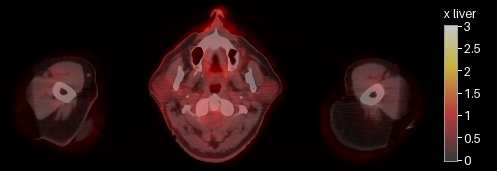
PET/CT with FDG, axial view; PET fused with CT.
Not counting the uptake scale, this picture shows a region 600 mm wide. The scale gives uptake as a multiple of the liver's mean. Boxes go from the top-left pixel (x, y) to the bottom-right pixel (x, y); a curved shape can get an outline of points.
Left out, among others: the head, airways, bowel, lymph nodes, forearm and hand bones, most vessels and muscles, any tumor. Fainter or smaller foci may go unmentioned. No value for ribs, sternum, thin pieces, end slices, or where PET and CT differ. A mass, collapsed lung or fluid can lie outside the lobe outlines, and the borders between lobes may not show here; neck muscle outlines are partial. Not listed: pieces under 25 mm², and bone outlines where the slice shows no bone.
Level of the upper cervical spine.
Structures:
- Left humerus: (361, 84) to (383, 104); about 0.2 x liver
- Right humerus: (53, 82) to (74, 101); about 0.2 x liver
- Cervical vertebrae (parts of two levels): (212, 95) to (218, 98) and (196, 99) to (208, 115) and (220, 99) to (232, 115) and (210, 100) to (218, 109) and (182, 105) to (189, 112) and (239, 106) to (246, 112)